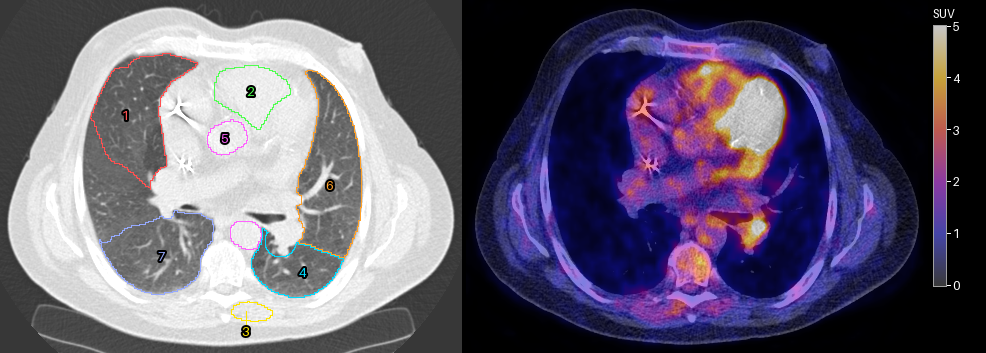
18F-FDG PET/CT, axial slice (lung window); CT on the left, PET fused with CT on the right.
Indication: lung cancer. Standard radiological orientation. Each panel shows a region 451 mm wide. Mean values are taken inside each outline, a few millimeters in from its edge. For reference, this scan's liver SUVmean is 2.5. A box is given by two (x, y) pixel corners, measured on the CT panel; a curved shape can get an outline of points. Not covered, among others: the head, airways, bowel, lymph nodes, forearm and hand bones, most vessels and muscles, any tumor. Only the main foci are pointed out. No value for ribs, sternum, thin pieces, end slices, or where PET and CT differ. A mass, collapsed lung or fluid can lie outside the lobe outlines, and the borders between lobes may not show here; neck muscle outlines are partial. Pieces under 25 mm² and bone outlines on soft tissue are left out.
Thoracic level.
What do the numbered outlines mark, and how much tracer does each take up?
1: right middle lobe, SUVmean 0.4, well below the liver
2: right ventricle, SUVmean 3.3, above the liver
3: left deep back muscles, SUVmean 1.6
4: left lower lobe, SUVmean 0.6, well below the liver
5: aorta, SUVmean 2.4, similar to the liver
6: left upper lobe, SUVmean 0.8, well below the liver
7: right lower lobe, SUVmean 0.7, well below the liver
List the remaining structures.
Right upper lobe: (82, 119)-(160, 241) and (114, 56)-(138, 67); SUVmean 0.5, well below the liver
Myocardium: (261, 95)-(314, 141); above SUV 5, the top of the scale
Right atrium: (165, 84)-(210, 144); SUVmean 2.1, below the liver
Pulmonary artery: (162, 178)-(227, 206) and (287, 227)-(293, 235); SUVmean 1.6, below the liver
Right deep back muscles: (171, 301)-(220, 321); SUVmean 2.1
Left scapula: outline (399, 185) (405, 192) (406, 206) (395, 220) (389, 242) (369, 264) (366, 264) (367, 259) (387, 241) (390, 235) (392, 220) (398, 210)
Right scapula: outline (52, 185) (54, 185) (53, 196) (61, 230) (79, 249) (80, 255) (62, 237) (56, 220) (47, 207) (46, 197)
Sternum: (196, 36)-(251, 59)
Vertebrae (parts of two levels): (204, 242)-(244, 286) and (188, 290)-(250, 306) and (222, 313)-(229, 321); SUVmean 2.9
Right ribs: (74, 159)-(84, 220) and outline (90, 241) (113, 274) (124, 282) (129, 294) (144, 301) (131, 300) (117, 291) (102, 275) (91, 255) (88, 244) and (202, 274)-(205, 281)
Left ribs: outline (305, 55) (329, 71) (346, 90) (360, 122) (363, 151) (350, 110) (338, 88) (321, 72) (308, 67) and (361, 190)-(369, 240) and outline (353, 262) (354, 271) (350, 273) (340, 291) (317, 306) (305, 306) (317, 301) (319, 293) and (246, 270)-(253, 281)
A focus of increased uptake lies in the chest, left of the midline, next to the left upper lobe, at (278, 217)-(300, 245); peak above SUV 5, the top of the scale.